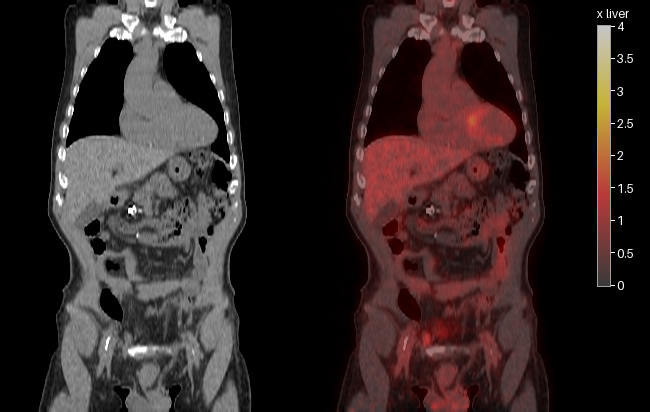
[18F]FDG PET/CT, coronal view; CT on the left, PET fused with CT on the right.
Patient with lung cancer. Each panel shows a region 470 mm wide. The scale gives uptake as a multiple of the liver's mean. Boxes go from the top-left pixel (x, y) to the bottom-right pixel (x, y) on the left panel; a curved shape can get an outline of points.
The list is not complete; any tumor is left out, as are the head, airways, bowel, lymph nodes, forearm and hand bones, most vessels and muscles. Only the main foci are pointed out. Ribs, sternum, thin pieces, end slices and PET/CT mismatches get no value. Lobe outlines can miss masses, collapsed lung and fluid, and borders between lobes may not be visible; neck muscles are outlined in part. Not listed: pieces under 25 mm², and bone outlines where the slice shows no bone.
The plane lies in the front part of the trunk.
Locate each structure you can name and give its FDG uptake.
[{"structure": "gallbladder", "location": "(77, 203) to (102, 227)", "uptake": "mean uptake 0.5 times the liver's"}, {"structure": "liver", "location": "(65, 137) to (173, 221)", "uptake": "here 1.0 times the whole liver's mean"}, {"structure": "right middle lobe", "location": "(67, 100) to (122, 143)", "uptake": "mean uptake 0.2 times the liver's"}, {"structure": "left upper lobe", "location": "outline (170, 44) (190, 44) (193, 47) (196, 58) (206, 69) (223, 112) (228, 161) (221, 152) (219, 155) (216, 149) (212, 149) (213, 144) (221, 136) (221, 115) (217, 114) (215, 108) (213, 111) (212, 108) (211, 111) (209, 106) (204, 105) (203, 102) (202, 105) (201, 102) (200, 105) (198, 102) (197, 105) (196, 102) (191, 102) (188, 96) (183, 96) (182, 93) (179, 93) (177, 87) (171, 83) (166, 74) (163, 59) (165, 50)", "uptake": "mean uptake 0.2 times the liver's"}, {"structure": "right upper lobe", "location": "(76, 41) to (132, 102)", "uptake": "mean uptake 0.2 times the liver's"}, {"structure": "pancreas", "location": "(134, 175) to (176, 202)", "uptake": "mean uptake 0.6 times the liver's"}, {"structure": "stomach", "location": "(168, 156) to (190, 180) and (120, 190) to (127, 199)", "uptake": "mean uptake 0.8 times the liver's"}, {"structure": "myocardium", "location": "(162, 106) to (217, 149)", "uptake": "mean uptake 1.3 times the liver's"}, {"structure": "right atrium", "location": "(118, 103) to (149, 143)", "uptake": "mean uptake 0.7 times the liver's"}, {"structure": "left ventricle", "location": "(179, 112) to (212, 143)", "uptake": "mean uptake 0.8 times the liver's"}, {"structure": "right ventricle", "location": "(147, 119) to (178, 149)", "uptake": "mean uptake 0.8 times the liver's"}, {"structure": "aorta", "location": "(125, 50) to (159, 114)", "uptake": "mean uptake 0.7 times the liver's"}, {"structure": "left external iliac or femoral artery", "location": "(188, 334) to (198, 358)"}, {"structure": "right external iliac or femoral artery", "location": "(99, 331) to (110, 361)"}, {"structure": "left femoral vein", "location": "(187, 346) to (192, 358)"}, {"structure": "right femoral vein", "location": "(106, 340) to (114, 358)"}, {"structure": "main pulmonary artery", "location": "(153, 81) to (182, 108)", "uptake": "mean uptake 0.7 times the liver's"}, {"structure": "left iliopsoas", "location": "(202, 306) to (225, 349)"}, {"structure": "right iliopsoas", "location": "(71, 312) to (97, 355)", "uptake": "mean uptake 0.3 times the liver's"}, {"structure": "right pubic bone near the pubic tubercle", "location": "(128, 346) to (143, 355)"}, {"structure": "left clavicle", "location": "(165, 16) to (174, 27)"}, {"structure": "right clavicle", "location": "(122, 16) to (138, 30)", "uptake": "mean uptake 0.4 times the liver's"}, {"structure": "sternum", "location": "(153, 28) to (167, 40)"}, {"structure": "right ribs", "location": "(95, 47) to (99, 55) and (81, 69) to (86, 77) and (74, 87) to (77, 96) and (68, 106) to (72, 114) and (63, 128) to (67, 136) and (59, 150) to (64, 158) and (59, 172) to (66, 186)"}, {"structure": "left ribs", "location": "(196, 53) to (201, 61) and (210, 75) to (215, 83) and (218, 91) to (223, 99) and (224, 112) to (227, 124) and (227, 134) to (231, 143) and (229, 156) to (236, 168)"}]